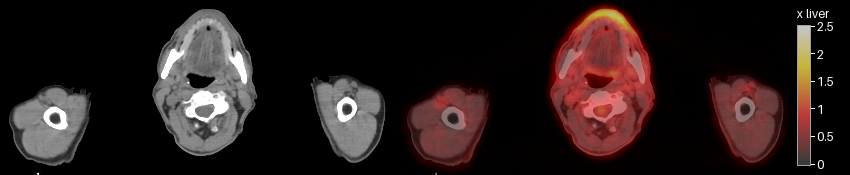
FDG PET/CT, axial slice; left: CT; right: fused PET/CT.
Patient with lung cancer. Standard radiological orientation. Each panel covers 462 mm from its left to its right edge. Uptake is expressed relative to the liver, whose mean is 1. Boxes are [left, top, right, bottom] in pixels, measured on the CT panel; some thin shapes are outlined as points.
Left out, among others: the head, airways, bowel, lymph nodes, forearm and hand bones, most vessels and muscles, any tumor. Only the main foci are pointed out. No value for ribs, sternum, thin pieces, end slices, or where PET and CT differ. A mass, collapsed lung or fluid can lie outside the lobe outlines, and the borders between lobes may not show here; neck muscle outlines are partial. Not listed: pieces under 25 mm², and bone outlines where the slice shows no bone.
Level of the upper cervical spine.
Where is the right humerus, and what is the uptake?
At [44, 107, 66, 129]; mean uptake 0.1 times the liver's.
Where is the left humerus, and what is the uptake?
At [338, 98, 356, 120]; mean uptake 0.2 times the liver's.
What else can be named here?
Cervical vertebra: [183, 91, 227, 122]
There is a focus of increased uptake at the level of the upper neck, over 4 cm in front of the spine, near the midline (peak uptake 2.1 times the liver's mean), at [187, 9, 231, 29].